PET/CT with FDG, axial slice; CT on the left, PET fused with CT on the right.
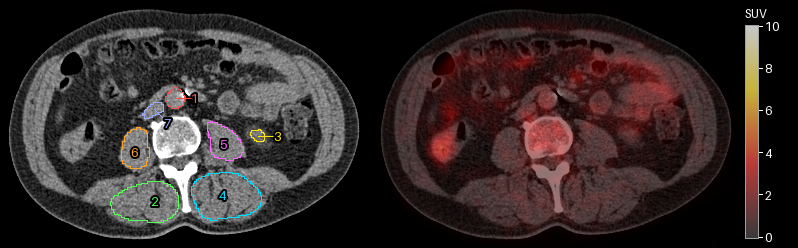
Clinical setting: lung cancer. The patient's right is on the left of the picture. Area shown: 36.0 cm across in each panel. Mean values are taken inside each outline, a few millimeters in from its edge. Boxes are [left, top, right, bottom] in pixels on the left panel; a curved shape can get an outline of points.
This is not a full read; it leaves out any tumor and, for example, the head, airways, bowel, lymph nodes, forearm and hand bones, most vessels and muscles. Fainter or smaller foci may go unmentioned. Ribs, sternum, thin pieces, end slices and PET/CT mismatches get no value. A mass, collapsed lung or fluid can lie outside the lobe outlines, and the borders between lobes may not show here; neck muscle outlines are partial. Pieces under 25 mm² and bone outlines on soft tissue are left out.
Abdominal level.
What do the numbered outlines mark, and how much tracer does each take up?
1: aorta, mean SUV 1.8
2: right paraspinal muscles, mean SUV 0.8
3: left kidney
4: left paraspinal muscles, mean SUV 0.7
5: left psoas muscle, mean SUV 0.8
6: right psoas muscle, mean SUV 0.8
7: IVC
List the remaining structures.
Vertebra: [151, 116, 200, 157] and outline 191,162 197,167 197,171 187,179 189,211 184,211 181,189 175,178 165,175 162,166 173,167 181,172; mean SUV 2.5
Further areas of uptake in the abdomen or pelvis: [67, 144, 70, 152]; SUV up to 4.4 here.